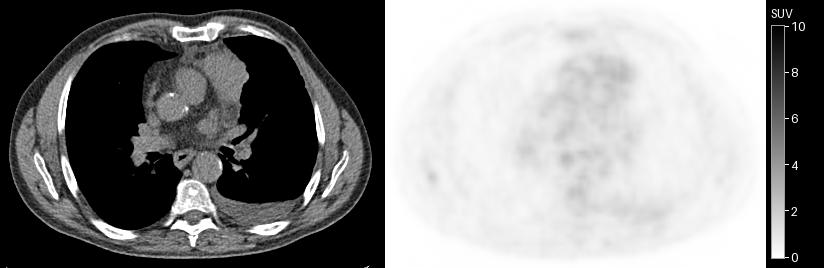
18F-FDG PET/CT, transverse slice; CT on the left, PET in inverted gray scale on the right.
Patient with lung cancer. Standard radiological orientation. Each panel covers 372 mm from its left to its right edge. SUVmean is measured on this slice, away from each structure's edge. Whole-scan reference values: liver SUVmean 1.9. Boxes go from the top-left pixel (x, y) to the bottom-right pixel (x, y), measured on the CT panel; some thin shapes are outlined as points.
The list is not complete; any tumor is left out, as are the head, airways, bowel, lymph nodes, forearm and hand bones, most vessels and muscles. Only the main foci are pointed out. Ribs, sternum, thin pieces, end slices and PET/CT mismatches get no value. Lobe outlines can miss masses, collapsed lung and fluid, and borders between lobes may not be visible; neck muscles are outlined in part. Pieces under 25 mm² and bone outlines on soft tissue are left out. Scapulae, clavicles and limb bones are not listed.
Chest.
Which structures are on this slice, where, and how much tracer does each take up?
Structures:
Left lower lobe: (218, 150) to (317, 199); SUVmean 0.6, well below the liver
Right lower lobe: (68, 154) to (180, 228); SUVmean 0.6, well below the liver
Right middle lobe: (64, 59) to (151, 166); SUVmean 0.5, well below the liver
Left upper lobe: (226, 34) to (317, 153); SUVmean 0.5, well below the liver
Right upper lobe: (68, 42) to (167, 99); SUVmean 0.4, well below the liver
Right atrium: (145, 86) to (153, 104)
Aorta: (193, 150) to (221, 183) and (160, 96) to (192, 120); SUVmean 1.5, below the liver
Main pulmonary artery: (171, 65) to (205, 102); SUVmean 1.7, similar to the liver
Pulmonary artery: (139, 137) to (165, 153)
Left deep back muscles: (202, 234) to (238, 249); SUVmean 0.8
Right deep back muscles: (152, 234) to (188, 249); SUVmean 0.8
Sternum: (174, 26) to (209, 41)
Vertebrae (parts of two levels): (175, 180) to (211, 213) and (171, 220) to (219, 235) and (189, 236) to (196, 245); SUVmean 1.7
Right ribs: (58, 79) to (70, 131) and (62, 157) to (76, 196) and (166, 206) to (176, 223) and (94, 220) to (137, 238)
Left ribs: (248, 26) to (273, 38) and (316, 105) to (324, 144) and (303, 172) to (319, 205) and (248, 222) to (285, 234)